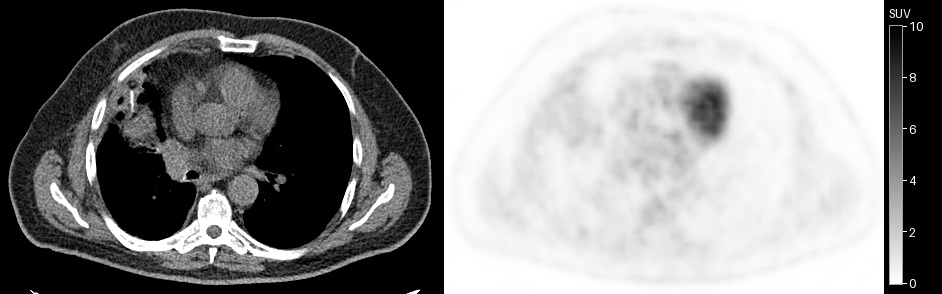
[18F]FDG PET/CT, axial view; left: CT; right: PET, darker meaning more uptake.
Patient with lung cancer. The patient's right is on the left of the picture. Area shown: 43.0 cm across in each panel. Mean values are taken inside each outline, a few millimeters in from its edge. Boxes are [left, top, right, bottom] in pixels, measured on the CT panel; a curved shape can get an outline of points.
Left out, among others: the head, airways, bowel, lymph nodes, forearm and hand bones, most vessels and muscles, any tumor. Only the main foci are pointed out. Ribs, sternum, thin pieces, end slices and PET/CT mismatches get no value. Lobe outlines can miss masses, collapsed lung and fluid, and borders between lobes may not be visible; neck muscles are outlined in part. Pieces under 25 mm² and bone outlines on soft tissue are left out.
Level of the lung bases and upper abdomen.
Liver: [127, 113, 151, 136]. Left lower lobe [244, 157, 351, 248]: SUVmean 0.5. Right lower lobe, [96, 141, 196, 239], SUVmean 0.8. The right middle lobe is at outline 143,84 148,84 156,95 163,139 157,136 153,110 146,103 135,102 134,108 126,106 123,109 119,125 133,146 149,149 152,144 154,151 126,152 110,146 103,138 120,109 118,100 131,98 129,102 132,103 144,91. The left upper lobe is at [241, 57, 351, 168], SUVmean 0.5. The myocardium is at [240, 90, 280, 132], SUVmean 6.8. Left atrium, [203, 138, 252, 168], SUVmean 2.1. The right atrium is at [170, 84, 196, 126], SUVmean 1.4. The right ventricle is at [201, 66, 259, 108], SUVmean 2.5. Aorta, [193, 103, 232, 134] and [227, 175, 259, 205], SUVmean 1.4. The left deep back muscles are at [217, 247, 256, 266], SUVmean 0.8. Right deep back muscles, [169, 246, 208, 263], SUVmean 0.9. Left scapula: outline 391,184 393,185 392,196 387,201 379,204 364,222 350,228 364,217. Right scapula: outline 53,183 75,208 87,226 80,224 70,210 53,197 50,189. The sternum is at [221, 37, 256, 52]. Vertebrae (parts of two levels) outline 213,190 228,201 231,216 226,231 245,247 245,253 238,253 225,242 201,242 183,253 178,249 200,233 198,204 and [209, 248, 216, 261]: SUVmean 1.8. Right ribs at [118, 50, 159, 80] and [92, 101, 105, 129] and [87, 144, 94, 185] and outline 107,220 129,237 143,241 173,237 194,221 197,229 176,247 133,249 116,237. Left ribs at [330, 75, 354, 114] and [354, 140, 360, 165] and [341, 181, 354, 217] and outline 233,221 259,244 284,252 302,251 296,257 285,259 255,254 231,232.